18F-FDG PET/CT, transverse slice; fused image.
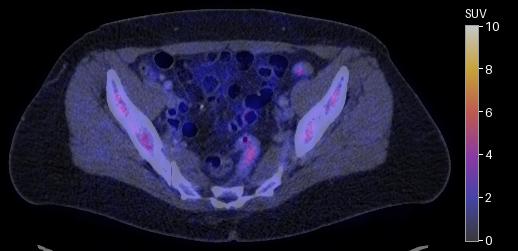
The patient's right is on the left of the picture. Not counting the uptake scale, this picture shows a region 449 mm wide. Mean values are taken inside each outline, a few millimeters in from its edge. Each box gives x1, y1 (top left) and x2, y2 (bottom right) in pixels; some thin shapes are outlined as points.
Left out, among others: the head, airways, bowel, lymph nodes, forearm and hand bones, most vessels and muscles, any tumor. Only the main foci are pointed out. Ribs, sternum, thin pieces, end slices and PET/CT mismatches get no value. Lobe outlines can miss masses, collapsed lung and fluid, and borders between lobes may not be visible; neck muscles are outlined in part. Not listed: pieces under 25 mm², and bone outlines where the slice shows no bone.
The slice passes through the pelvis.
Left iliac artery: x1=278 y1=97 x2=288 y2=105. Right iliac artery: x1=165 y1=82 x2=170 y2=87. Left iliac vein at x1=283 y1=107 x2=293 y2=119. The right iliac vein is at x1=166 y1=92 x2=176 y2=108. The left gluteus maximus is at outline 377,140 384,144 384,157 374,165 325,177 288,199 278,199 278,189 318,158, SUVmean about 0.7. Right gluteus maximus, outline 72,140 90,143 127,158 164,180 179,195 180,202 166,202 134,183 81,165 72,153, SUVmean about 0.9. Left gluteus medius, x1=325 y1=69 x2=390 y2=148, SUVmean about 0.9. Right gluteus medius, outline 78,70 87,74 91,102 136,152 134,156 72,133 68,94, SUVmean about 1.0. Left gluteus minimus, outline 358,67 365,69 359,99 350,113 334,125 332,123 348,99 349,77, SUVmean about 0.8. The right gluteus minimus is at outline 94,67 102,74 105,99 122,126 123,133 101,113 95,102 91,85 91,70, SUVmean about 0.7. The left iliopsoas is at outline 340,54 347,54 347,60 339,67 322,96 307,111 295,108 289,99 292,87 298,81 310,80, SUVmean about 0.8. The right iliopsoas is at x1=108 y1=57 x2=165 y2=116, SUVmean about 0.9. Left ilium, x1=295 y1=66 x2=347 y2=156, SUVmean about 2.3. Right ilium, outline 111,69 128,99 156,130 162,146 160,149 170,163 170,179 158,173 141,156 128,130 109,106 106,87 108,70, SUVmean about 2.4. Sacrum outline 280,167 279,183 270,196 254,196 240,206 227,208 218,208 208,199 214,194 214,186 229,189 239,186 243,194 253,195 and x1=172 y1=163 x2=200 y2=199: SUVmean about 1.6.